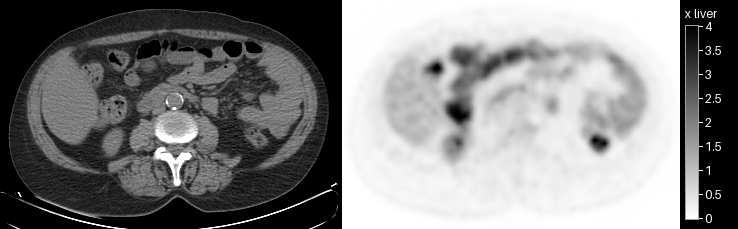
[18F]FDG PET/CT, axial slice; CT on the left, PET in inverted gray scale on the right.
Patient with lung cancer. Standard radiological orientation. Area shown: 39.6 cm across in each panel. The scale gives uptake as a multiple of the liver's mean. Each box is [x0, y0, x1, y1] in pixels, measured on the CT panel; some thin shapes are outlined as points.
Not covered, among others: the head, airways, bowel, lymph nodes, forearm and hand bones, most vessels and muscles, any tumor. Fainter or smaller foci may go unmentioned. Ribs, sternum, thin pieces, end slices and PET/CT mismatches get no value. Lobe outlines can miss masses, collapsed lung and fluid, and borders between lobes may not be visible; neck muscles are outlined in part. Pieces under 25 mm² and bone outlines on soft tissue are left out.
Abdominal level.
Right kidney, [102, 130, 123, 155], mean uptake 2.2 times the liver's. Liver [42, 57, 98, 144]: here 1.1 times the whole liver's mean. The aorta is at [165, 92, 182, 108]. Inferior vena cava: [152, 104, 164, 113]. The left deep back muscles are at [182, 158, 227, 193], mean uptake 0.3 times the liver's. The right deep back muscles are at [121, 160, 170, 195], mean uptake 0.3 times the liver's. Left psoas, [199, 117, 217, 148], mean uptake 0.3 times the liver's. Right psoas, [129, 120, 152, 149], mean uptake 0.4 times the liver's. Vertebrae (parts of two levels) at [157, 113, 197, 142] and [154, 147, 164, 158] and outline 163,153 171,155 174,159 182,153 190,155 180,165 178,185 174,183 170,165 166,160 160,158 160,154.
On PET there is increased uptake at [110, 136, 120, 149], in or next to the right kidney (peak uptake 3.1 times the liver's mean).
There is also increased uptake at [248, 134, 266, 150] (peak over 4 x liver, where the scale ends), outside the named organs. Uptake is also increased at [103, 48, 194, 127] and [83, 61, 101, 75] (highest among them: peak over 4 x liver, where the scale ends).